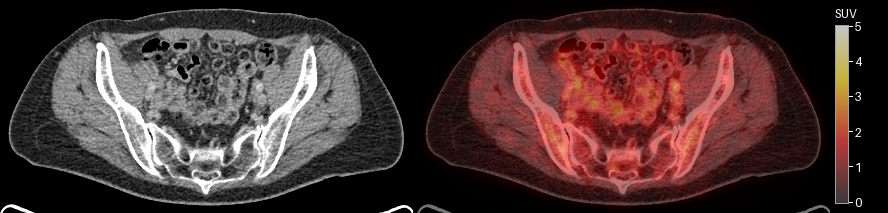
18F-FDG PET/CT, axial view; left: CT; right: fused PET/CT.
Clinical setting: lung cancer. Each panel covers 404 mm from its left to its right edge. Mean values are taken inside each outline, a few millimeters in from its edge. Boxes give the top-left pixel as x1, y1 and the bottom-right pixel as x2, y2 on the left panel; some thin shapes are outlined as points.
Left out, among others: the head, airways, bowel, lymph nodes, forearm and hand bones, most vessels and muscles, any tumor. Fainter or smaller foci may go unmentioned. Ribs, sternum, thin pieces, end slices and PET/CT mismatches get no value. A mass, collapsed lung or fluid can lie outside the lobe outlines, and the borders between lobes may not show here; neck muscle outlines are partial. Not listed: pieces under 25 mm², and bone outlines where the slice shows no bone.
Pelvic level.
Left iliac artery at x1=254 y1=81 x2=263 y2=91. The right iliac artery is at x1=148 y1=83 x2=155 y2=91. Left iliac vein: x1=254 y1=92 x2=266 y2=106. Right iliac vein: x1=145 y1=90 x2=153 y2=100. Right deep back muscles at x1=176 y1=178 x2=195 y2=186. Left gluteus maximus outline 325,132 341,132 343,140 286,174 274,176 290,150: SUVmean about 0.7. Right gluteus maximus outline 70,127 86,127 113,141 152,177 131,174 80,145 71,137: SUVmean about 0.9. Left gluteus medius, outline 333,52 337,52 352,70 357,114 350,122 324,126 288,145 293,127 333,89, SUVmean about 0.9. The right gluteus medius is at outline 71,50 79,53 76,89 94,109 118,127 123,139 117,140 89,123 67,122 57,114 54,87 62,61, SUVmean about 0.9. The left gluteus minimus is at outline 324,50 330,50 333,56 329,89 317,105 299,114 318,85 318,56, SUVmean about 0.9. The right gluteus minimus is at outline 87,46 92,47 93,52 93,82 112,109 112,115 102,111 80,83 80,61, SUVmean about 0.9. Left iliopsoas x1=262 y1=40 x2=307 y2=106: SUVmean about 1.1. Right iliopsoas x1=105 y1=41 x2=147 y2=105: SUVmean about 0.9. Left ilium, outline 310,47 315,56 315,88 293,115 275,165 266,176 256,177 261,169 259,138 262,126 267,125 270,116 287,102 298,85 304,53, SUVmean about 1.7. The right ilium is at outline 99,43 109,53 116,89 140,112 141,119 147,124 150,156 158,174 151,174 134,159 116,110 99,91 96,80, SUVmean about 1.8. Sacrum x1=150 y1=126 x2=260 y2=192: SUVmean about 1.4.